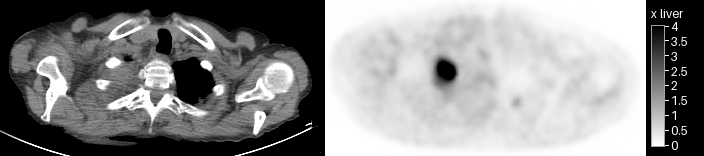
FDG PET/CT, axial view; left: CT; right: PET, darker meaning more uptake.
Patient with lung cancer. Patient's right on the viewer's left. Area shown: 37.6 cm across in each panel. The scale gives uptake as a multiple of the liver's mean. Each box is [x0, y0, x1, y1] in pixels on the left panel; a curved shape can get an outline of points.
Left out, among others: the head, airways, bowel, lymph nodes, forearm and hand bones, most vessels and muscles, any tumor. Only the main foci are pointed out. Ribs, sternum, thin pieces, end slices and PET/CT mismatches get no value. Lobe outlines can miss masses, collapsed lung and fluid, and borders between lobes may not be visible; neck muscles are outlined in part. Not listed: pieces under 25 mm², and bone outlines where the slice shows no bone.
Lower neck and top of the chest.
Outlined structures:
- Left upper lobe: [174, 58, 212, 102]; mean uptake 0.3 times the liver's
- Left thyroid lobe: [162, 24, 178, 39]
- Right thyroid lobe: [147, 25, 161, 39]
- Left deep back muscles: [157, 109, 178, 128]; mean uptake 0.6 times the liver's
- Right deep back muscles: [126, 108, 148, 127]; mean uptake 0.7 times the liver's
- Left clavicle: outline 185,23 195,26 206,34 214,48 210,50 178,27
- Right clavicle: [109, 20, 142, 40]
- Left humerus: [260, 62, 293, 96]; mean uptake 0.3 times the liver's
- Left scapula: [236, 79, 272, 101] and [254, 110, 265, 132]; mean uptake 0.6 times the liver's
- Right scapula: [37, 56, 67, 120]; mean uptake 0.8 times the liver's
- Vertebrae (parts of three levels): [146, 60, 170, 70] and [145, 73, 168, 88] and outline 145,91 154,107 167,95 177,106 179,113 163,107 151,120 151,115 145,107 129,109 130,104; mean uptake 1.1 times the liver's
- Right ribs: [106, 57, 120, 67] and [139, 69, 145, 78] and [96, 80, 109, 88] and [107, 92, 137, 108]
- Left ribs: [200, 61, 211, 70] and [169, 75, 173, 83] and [212, 85, 223, 95] and outline 173,95 185,105 187,104 205,113 195,115 179,109 173,102
There is a focus of increased uptake in the chest, right of the midline (peak over 4 x liver, where the scale ends), at [107, 54, 133, 95].